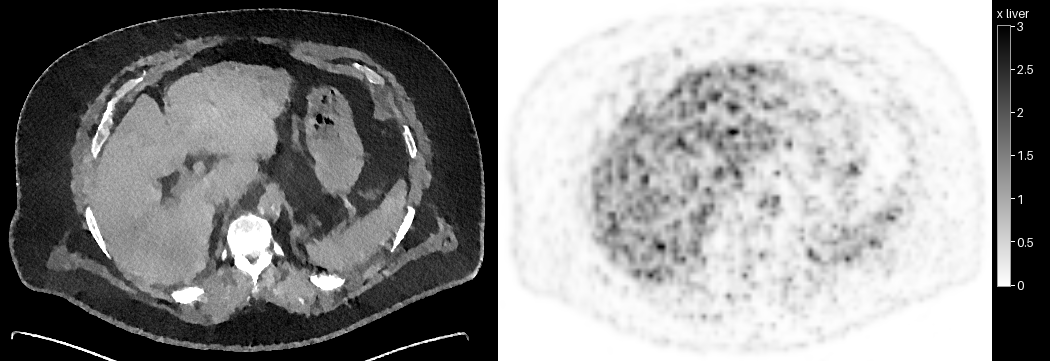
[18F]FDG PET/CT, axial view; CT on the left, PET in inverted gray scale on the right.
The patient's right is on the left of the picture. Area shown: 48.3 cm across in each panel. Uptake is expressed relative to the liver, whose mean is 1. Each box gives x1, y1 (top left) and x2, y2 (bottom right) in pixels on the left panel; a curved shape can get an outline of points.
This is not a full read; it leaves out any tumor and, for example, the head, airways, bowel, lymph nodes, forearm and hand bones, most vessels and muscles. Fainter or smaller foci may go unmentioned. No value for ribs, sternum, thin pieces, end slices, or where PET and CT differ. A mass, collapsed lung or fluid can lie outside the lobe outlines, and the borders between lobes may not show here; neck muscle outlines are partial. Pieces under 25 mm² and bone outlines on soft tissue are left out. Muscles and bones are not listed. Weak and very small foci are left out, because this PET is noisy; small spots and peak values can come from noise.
The slice passes through the abdomen.
| Structure | Location | Uptake |
|---|---|---|
| liver | x1=92 y1=60 x2=285 y2=287 and x1=230 y1=192 x2=239 y2=197 | mean uptake on this slice 1.1 times the whole liver's mean |
| spleen | x1=309 y1=182 x2=406 y2=270 | mean uptake 0.8 times the liver's |
| stomach | x1=306 y1=85 x2=363 y2=191 | mean uptake 0.5 times the liver's; in or next to it: peak uptake 2.1 times the liver's mean |
| aorta | x1=258 y1=191 x2=282 y2=216 | mean uptake 1.1 times the liver's |
| inferior vena cava | x1=206 y1=182 x2=239 y2=202 | mean uptake 0.8 times the liver's |
| portal and splenic vein | x1=177 y1=162 x2=205 y2=190 | - |